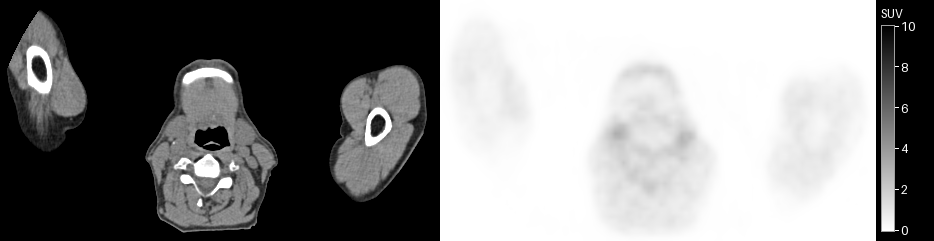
PET/CT with FDG, axial view; CT on the left, PET in inverted gray scale on the right.
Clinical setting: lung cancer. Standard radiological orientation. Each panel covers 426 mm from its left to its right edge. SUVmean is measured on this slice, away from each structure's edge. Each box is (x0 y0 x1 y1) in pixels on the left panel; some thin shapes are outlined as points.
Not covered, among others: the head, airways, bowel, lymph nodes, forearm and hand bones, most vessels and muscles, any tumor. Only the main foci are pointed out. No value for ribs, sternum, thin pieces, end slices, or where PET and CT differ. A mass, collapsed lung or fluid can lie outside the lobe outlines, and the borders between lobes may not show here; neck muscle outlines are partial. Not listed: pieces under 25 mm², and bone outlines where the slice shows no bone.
Level of the middle cervical spine.
Anatomy and uptake:
Left humerus: (365 106 390 146); mean SUV 0.4
Right humerus: (27 45 51 94); mean SUV 0.6
Cervical vertebrae (parts of two levels): (194 155 218 177) and (174 158 190 169) and (230 162 238 171) and (181 175 193 181) and (211 178 230 194) and (181 179 192 183) and (198 199 201 206); mean SUV 1.5
A focus of increased uptake lies at the level of the middle of the neck, right of the midline, in front of the spine, at (173 129 183 138); SUV up to 3.1 here. Focal uptake at the level of the middle of the neck, left of the midline, in front of the spine, at (241 136 244 142): SUV up to 2.8 here.